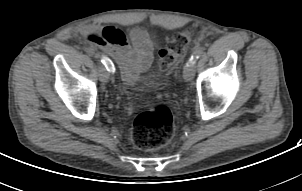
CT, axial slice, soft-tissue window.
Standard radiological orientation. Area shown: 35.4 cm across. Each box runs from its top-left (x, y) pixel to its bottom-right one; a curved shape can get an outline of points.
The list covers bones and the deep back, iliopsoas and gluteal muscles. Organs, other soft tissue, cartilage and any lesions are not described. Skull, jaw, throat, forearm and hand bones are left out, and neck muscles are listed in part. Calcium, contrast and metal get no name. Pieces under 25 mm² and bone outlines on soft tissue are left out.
Pelvis.
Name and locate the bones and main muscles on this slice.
Left ilium and acetabulum at (197, 51) to (238, 119). The right ilium is at (53, 55) to (96, 119). The sacrum is at (121, 155) to (178, 170). Left gluteus maximus: outline (275, 107) (279, 110) (280, 127) (272, 136) (225, 149) (196, 162) (186, 161) (188, 154) (198, 145) (228, 130) (252, 123). The right gluteus maximus is at outline (23, 114) (77, 141) (102, 148) (118, 163) (112, 164) (94, 157) (59, 152) (38, 145) (25, 132). The left gluteus medius is at (249, 51) to (274, 115). The right gluteus medius is at (14, 60) to (45, 118). The left gluteus minimus is at (227, 50) to (256, 115). The right gluteus minimus is at outline (35, 56) (44, 59) (51, 88) (66, 107) (68, 114) (51, 107) (39, 92) (34, 76). The left iliopsoas is at (198, 33) to (242, 69). Right iliopsoas at (47, 42) to (95, 79).